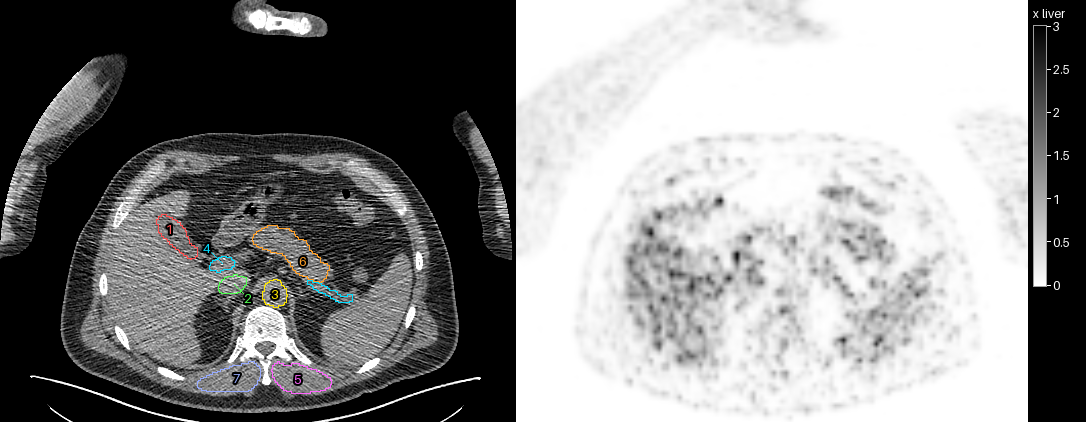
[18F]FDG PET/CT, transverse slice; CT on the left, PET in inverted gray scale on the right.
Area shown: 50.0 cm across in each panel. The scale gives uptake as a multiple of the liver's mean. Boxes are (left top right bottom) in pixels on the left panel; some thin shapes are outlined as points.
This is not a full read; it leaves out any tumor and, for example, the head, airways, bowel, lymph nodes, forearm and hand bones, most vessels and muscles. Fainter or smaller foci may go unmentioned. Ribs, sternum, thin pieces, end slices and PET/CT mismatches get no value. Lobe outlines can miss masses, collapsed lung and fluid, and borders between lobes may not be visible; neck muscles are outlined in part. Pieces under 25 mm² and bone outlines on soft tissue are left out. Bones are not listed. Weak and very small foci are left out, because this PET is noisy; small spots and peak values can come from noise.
Abdomen.
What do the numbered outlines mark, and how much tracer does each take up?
1: gallbladder, mean uptake 0.3 times the liver's
2: inferior vena cava, mean uptake 0.8 times the liver's
3: aorta, mean uptake 0.5 times the liver's
4: portal and splenic vein, mean uptake 1.0 times the liver's
5: left deep back muscles, mean uptake 0.1 times the liver's
6: pancreas, mean uptake 0.6 times the liver's
7: right deep back muscles, mean uptake 0.1 times the liver's
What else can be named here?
Right adrenal gland: (216 296 234 313)
Liver: (107 190 251 365); mean uptake on this slice 1.0 times the whole liver's mean
Spleen: (319 254 412 365); mean uptake 0.8 times the liver's
Stomach: (221 177 287 238); mean uptake 0.2 times the liver's; in or next to it: peak uptake 2.3 times the liver's mean